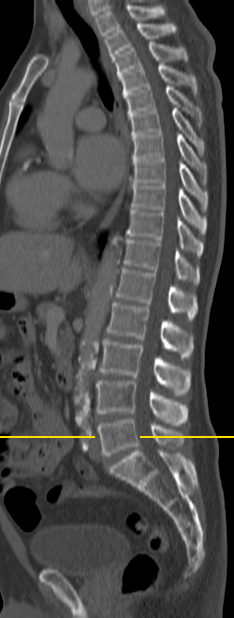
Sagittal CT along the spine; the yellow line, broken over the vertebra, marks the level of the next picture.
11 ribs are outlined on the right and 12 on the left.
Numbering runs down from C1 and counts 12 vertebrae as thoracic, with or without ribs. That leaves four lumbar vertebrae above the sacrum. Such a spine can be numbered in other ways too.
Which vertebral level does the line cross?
The slice is at L4.
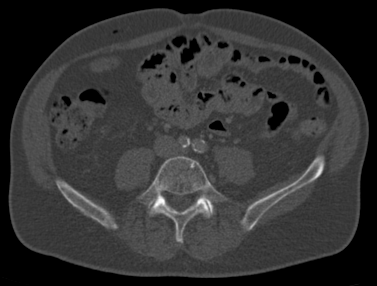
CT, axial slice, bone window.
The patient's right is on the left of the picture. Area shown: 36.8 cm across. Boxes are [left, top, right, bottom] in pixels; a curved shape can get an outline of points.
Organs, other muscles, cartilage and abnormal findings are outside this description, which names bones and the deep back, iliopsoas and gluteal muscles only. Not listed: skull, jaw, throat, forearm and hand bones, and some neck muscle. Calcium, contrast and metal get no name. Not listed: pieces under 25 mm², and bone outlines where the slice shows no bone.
L4 vertebra: outline 173,157 188,157 199,163 209,184 226,199 215,201 210,191 203,188 183,195 161,190 159,195 165,204 178,213 194,205 198,199 203,199 208,208 209,216 198,213 186,222 182,242 176,241 176,225 169,216 163,213 150,215 158,193 152,193 148,199 138,198 152,184 161,165. Left ilium at outline 318,154 325,157 322,173 267,208 249,230 244,230 241,220 247,206 299,179. The right ilium is at outline 56,177 105,208 117,228 107,228 67,201 56,185. Left deep back muscles: [189, 216, 240, 258]. Right deep back muscles at [120, 213, 174, 256]. The left gluteus medius is at outline 306,186 314,186 308,201 286,215 263,222 270,209. Left psoas: [215, 148, 251, 182]. Right psoas at [115, 149, 152, 187].